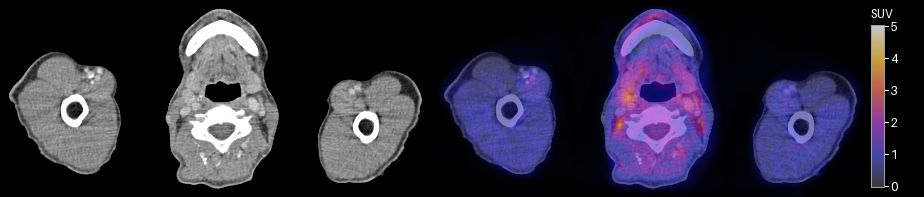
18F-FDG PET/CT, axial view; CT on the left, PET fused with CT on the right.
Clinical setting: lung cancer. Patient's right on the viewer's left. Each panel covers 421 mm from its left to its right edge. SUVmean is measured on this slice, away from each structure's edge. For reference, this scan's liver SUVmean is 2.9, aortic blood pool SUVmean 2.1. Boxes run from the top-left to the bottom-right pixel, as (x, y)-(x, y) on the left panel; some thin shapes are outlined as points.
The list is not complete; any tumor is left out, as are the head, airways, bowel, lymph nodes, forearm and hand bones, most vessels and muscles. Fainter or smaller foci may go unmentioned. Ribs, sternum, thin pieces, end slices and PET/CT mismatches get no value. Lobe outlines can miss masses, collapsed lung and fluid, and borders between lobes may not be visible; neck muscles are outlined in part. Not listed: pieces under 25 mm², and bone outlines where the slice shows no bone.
Level of the middle cervical spine.
| Structure | Location | Uptake |
|---|---|---|
| left humerus | (353, 111)-(378, 142) | SUVmean 0.6 |
| right humerus | (61, 95)-(87, 126) | SUVmean 0.6 |
| cervical vertebra | (193, 107)-(250, 151) | SUVmean 1.7 |